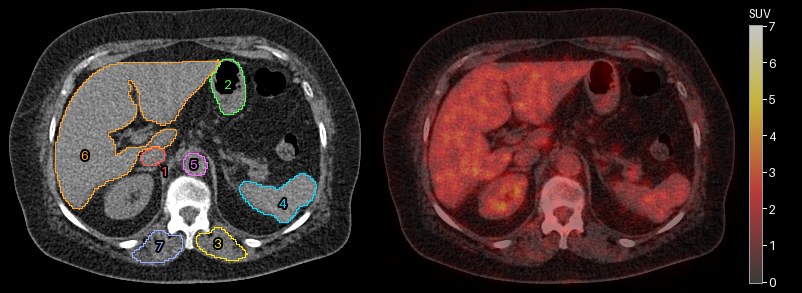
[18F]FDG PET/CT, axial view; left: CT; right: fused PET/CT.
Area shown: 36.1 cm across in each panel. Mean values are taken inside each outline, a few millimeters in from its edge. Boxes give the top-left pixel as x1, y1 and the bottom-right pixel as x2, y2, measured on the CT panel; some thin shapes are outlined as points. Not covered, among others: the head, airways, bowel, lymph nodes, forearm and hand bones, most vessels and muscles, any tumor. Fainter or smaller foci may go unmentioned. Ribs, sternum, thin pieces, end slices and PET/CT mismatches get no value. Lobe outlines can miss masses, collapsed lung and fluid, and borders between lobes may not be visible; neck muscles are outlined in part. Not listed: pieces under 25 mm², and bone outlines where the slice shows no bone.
The slice passes through the abdomen.
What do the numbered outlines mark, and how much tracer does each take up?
1: inferior vena cava, SUVmean about 1.5, below the liver
2: stomach, SUVmean about 1.1, below the liver
3: left deep back muscles, SUVmean about 0.7
4: spleen, SUVmean about 1.8, below the liver
5: aorta, SUVmean about 1.8, below the liver
6: liver, SUVmean about 2.3
7: right deep back muscles, SUVmean about 0.9
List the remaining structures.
Left adrenal gland: x1=222 y1=166 x2=230 y2=183
Right adrenal gland: x1=137 y1=167 x2=156 y2=172
Right kidney: x1=105 y1=175 x2=153 y2=218; SUVmean about 2.5, similar to the liver
Pancreas: x1=248 y1=159 x2=265 y2=178
Portal and splenic vein: x1=129 y1=132 x2=147 y2=143
Vertebrae (parts of two levels): x1=166 y1=177 x2=209 y2=233 and outline 180,223 189,227 195,223 202,223 206,226 205,230 200,228 192,235 192,248 187,248 187,235 182,230 173,231 173,226
Right ribs: x1=49 y1=118 x2=54 y2=140 and x1=60 y1=206 x2=87 y2=231 and x1=120 y1=241 x2=136 y2=248
Left ribs: x1=303 y1=82 x2=312 y2=97 and x1=320 y1=124 x2=325 y2=146 and x1=283 y1=213 x2=308 y2=232 and x1=245 y1=239 x2=259 y2=246